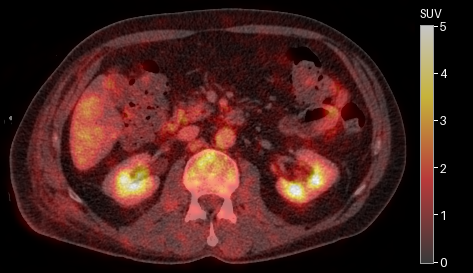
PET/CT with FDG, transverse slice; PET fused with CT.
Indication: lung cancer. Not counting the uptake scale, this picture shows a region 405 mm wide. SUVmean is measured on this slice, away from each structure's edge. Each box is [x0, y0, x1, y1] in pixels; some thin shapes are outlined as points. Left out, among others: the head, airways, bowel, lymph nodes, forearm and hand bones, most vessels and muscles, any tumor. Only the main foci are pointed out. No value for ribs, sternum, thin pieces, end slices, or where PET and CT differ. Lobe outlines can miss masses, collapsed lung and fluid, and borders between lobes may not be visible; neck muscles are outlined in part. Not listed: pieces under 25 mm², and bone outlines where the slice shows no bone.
Abdominal level.
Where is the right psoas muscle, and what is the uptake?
At [162, 162, 184, 204]; mean SUV 1.0.
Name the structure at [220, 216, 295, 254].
Left paraspinal muscles, mean SUV 0.8.
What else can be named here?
IVC: [179, 125, 198, 140]; mean SUV 1.8
Left kidney: [276, 148, 338, 203]; mean SUV 2.9
Right kidney: [102, 153, 159, 204]; mean SUV 2.6
Liver: [69, 74, 121, 169]; mean SUV 1.9
Pancreas: [179, 98, 212, 120]; mean SUV 1.6
Gallbladder: [106, 73, 130, 106]; mean SUV 1.4
Right paraspinal muscles: [126, 215, 204, 252]; mean SUV 0.8
Vertebrae (parts of two levels): [183, 150, 238, 221] and [194, 208, 204, 218] and [219, 208, 227, 217] and [208, 227, 218, 244]; mean SUV 2.7
Left psoas muscle: [239, 161, 261, 206]; mean SUV 1.1
Aorta: [216, 128, 235, 147]; mean SUV 2.1
Right rib: [69, 188, 81, 201]
Left ribs: [374, 142, 379, 152] and [354, 185, 364, 193]
Increased uptake in or close to the left kidney lies at [289, 184, 301, 195] and [311, 173, 319, 184]; highest among them: peak above the display maximum of SUV 5. Increased uptake in or close to the right kidney lies at [120, 173, 142, 191]; peak above the display maximum of SUV 5.